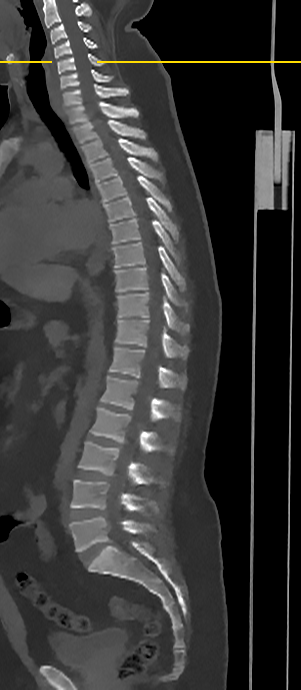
Sagittal CT along the spine; the yellow line, broken over the vertebra, marks the level of the next picture.
Level: C5.
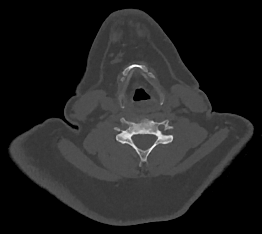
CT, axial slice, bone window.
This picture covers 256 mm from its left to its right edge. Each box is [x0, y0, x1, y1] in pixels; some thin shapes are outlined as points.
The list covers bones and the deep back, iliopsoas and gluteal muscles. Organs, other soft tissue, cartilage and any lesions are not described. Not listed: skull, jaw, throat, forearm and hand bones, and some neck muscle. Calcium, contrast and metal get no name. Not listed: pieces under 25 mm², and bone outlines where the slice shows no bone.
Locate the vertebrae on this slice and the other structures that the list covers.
Structures:
- C5 vertebra: outline 144,117 156,123 169,121 172,128 159,125 159,134 133,134 130,139 139,149 150,149 159,137 173,137 172,142 159,143 150,150 147,165 141,163 133,146 116,140 116,135 123,134 128,128 126,123 121,123 121,118 135,123 and [114, 127, 121, 130]
- Left deep back muscles (part): [152, 150, 172, 167]